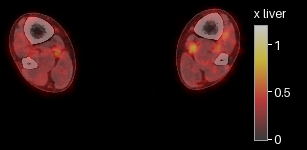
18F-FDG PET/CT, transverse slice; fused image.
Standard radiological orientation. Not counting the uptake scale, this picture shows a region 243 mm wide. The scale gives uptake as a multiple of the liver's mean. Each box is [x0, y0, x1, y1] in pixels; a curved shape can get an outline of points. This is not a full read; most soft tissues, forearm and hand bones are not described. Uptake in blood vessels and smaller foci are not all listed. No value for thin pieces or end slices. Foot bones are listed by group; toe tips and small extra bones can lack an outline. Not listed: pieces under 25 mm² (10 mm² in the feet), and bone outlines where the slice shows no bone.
Lower legs.
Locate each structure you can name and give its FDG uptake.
| Structure | Location | Uptake |
|---|---|---|
| left fibula | [215, 53, 228, 64] | - |
| right fibula | [21, 56, 36, 69] | - |
| left tibia | [195, 13, 225, 40] | mean uptake 0.1 times the liver's |
| right tibia | [23, 16, 53, 43] | mean uptake 0.1 times the liver's |